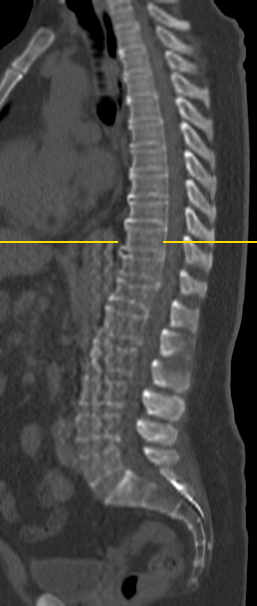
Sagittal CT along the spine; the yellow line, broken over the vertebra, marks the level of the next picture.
Level: T10.
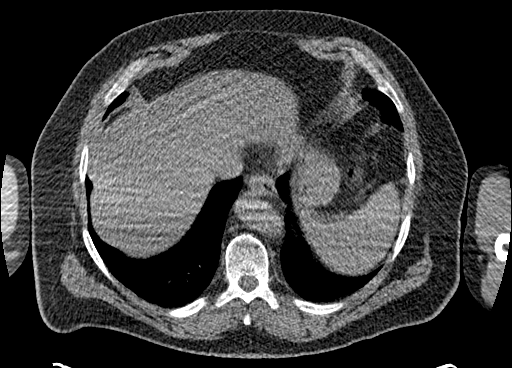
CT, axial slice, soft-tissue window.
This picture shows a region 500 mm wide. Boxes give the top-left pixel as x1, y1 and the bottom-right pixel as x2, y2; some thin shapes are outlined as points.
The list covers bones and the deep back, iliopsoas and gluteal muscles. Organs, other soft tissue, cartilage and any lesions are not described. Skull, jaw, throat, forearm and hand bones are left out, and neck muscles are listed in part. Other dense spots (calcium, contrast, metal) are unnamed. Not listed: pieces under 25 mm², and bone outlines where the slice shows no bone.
On this slice:
Part of T9: x1=244 y1=315 x2=250 y2=324
T10: x1=215 y1=234 x2=277 y2=308
Left rib 7: x1=378 y1=85 x2=402 y2=111
Left rib 8: x1=408 y1=155 x2=414 y2=184
Left rib 9: x1=392 y1=217 x2=408 y2=259
Left rib 10: x1=293 y1=300 x2=342 y2=313
Right rib 7: x1=104 y1=83 x2=116 y2=102
Right rib 8: x1=80 y1=149 x2=86 y2=181
Right rib 9: outline 83,231 90,235 91,242 111,279 98,267 91,252 87,250
Right rib 10: x1=172 y1=298 x2=206 y2=316
Left humerus: x1=494 y1=233 x2=509 y2=260
Left paraspinal muscles: x1=252 y1=303 x2=310 y2=336
Right paraspinal muscles: x1=183 y1=302 x2=242 y2=334